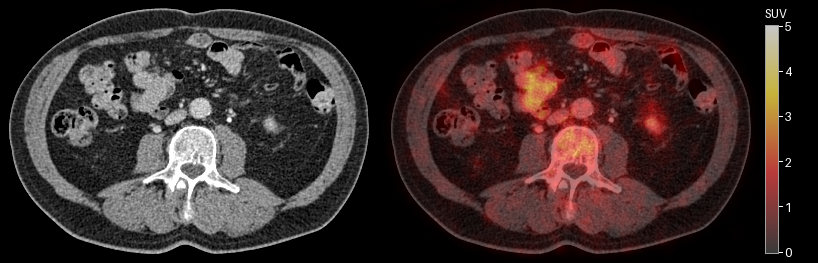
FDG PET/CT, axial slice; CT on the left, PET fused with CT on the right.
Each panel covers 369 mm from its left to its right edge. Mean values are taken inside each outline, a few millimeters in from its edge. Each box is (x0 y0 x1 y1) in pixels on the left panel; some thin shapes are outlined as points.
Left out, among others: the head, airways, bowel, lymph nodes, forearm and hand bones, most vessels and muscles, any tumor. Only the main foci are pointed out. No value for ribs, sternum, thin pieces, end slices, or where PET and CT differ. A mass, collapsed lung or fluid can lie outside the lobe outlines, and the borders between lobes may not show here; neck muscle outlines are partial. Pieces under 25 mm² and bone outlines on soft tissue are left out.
Abdomen.
| Structure | Location | Uptake |
|---|---|---|
| left kidney | (264 118 275 129) | - |
| aorta | (190 98 210 118) | mean SUV 1.5 |
| IVC | (165 110 186 124) | - |
| left paraspinal muscles | (196 191 267 232) | mean SUV 0.7 |
| right paraspinal muscles | (108 184 183 231) | mean SUV 0.6 |
| left psoas muscle | (216 127 244 177) | mean SUV 0.7 |
| right psoas muscle | (138 135 163 170) | mean SUV 0.7 |
| vertebrae (parts of two levels) | outline 185,127 203,127 212,133 215,141 213,166 222,178 238,187 237,192 199,180 188,198 188,181 180,175 172,189 164,178 144,181 167,167 171,141 and (178 181 184 186) | mean SUV 2.0 |